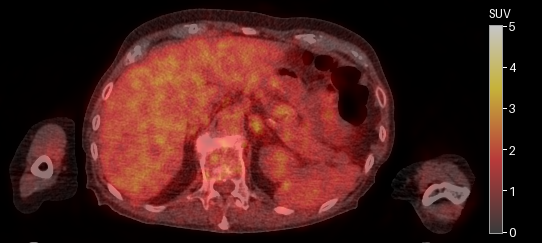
FDG PET/CT, axial view; fused image.
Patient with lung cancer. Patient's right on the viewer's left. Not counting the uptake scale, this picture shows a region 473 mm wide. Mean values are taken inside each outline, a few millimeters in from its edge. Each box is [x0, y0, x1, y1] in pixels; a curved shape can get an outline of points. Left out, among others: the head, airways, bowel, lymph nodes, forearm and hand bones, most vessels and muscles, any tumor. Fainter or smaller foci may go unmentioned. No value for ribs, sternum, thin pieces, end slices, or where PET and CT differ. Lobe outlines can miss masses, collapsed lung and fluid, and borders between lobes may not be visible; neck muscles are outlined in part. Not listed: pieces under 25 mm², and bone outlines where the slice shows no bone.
Abdomen.
The left adrenal is at [253, 116, 267, 132]. The right adrenal is at [187, 125, 198, 139]. Left kidney [259, 145, 296, 181]: mean SUV 1.9, similar to the liver. The liver is at [99, 36, 289, 199], mean SUV 2.1. The pancreas is at outline 271,100 292,106 299,124 310,129 329,148 330,158 311,159 297,150 280,130 282,119 267,112 267,103, mean SUV 1.9, similar to the liver. Spleen, [274, 162, 360, 207], mean SUV 1.7, below the liver. Stomach with its contents [274, 63, 350, 142]: mean SUV 1.5, below the liver. Aorta, [217, 106, 244, 132], mean SUV 2.1, similar to the liver. IVC [187, 102, 212, 124]: mean SUV 2.0, similar to the liver. The portal or splenic vein is at [273, 122, 293, 147] and [194, 83, 203, 88]. The left paraspinal muscles are at [231, 203, 278, 225], mean SUV 1.0. The right paraspinal muscles are at [170, 202, 218, 224], mean SUV 1.0. Left humerus, [422, 182, 468, 205], mean SUV 0.4. Right humerus, [31, 155, 52, 178], mean SUV 0.5. Sternum at [244, 29, 253, 33]. Vertebrae (parts of two levels) [188, 139, 255, 209] and [220, 217, 227, 229]: mean SUV 1.9. The right ribs are at [102, 82, 112, 98] and [93, 116, 99, 128] and [91, 142, 96, 158] and [108, 183, 121, 198] and [145, 205, 163, 210]. Left ribs: [376, 86, 384, 105] and [379, 126, 384, 141] and [365, 154, 373, 172] and [319, 199, 336, 212] and [276, 206, 293, 213].